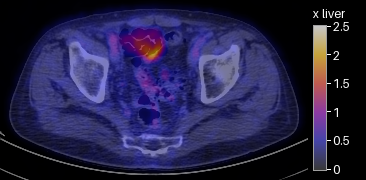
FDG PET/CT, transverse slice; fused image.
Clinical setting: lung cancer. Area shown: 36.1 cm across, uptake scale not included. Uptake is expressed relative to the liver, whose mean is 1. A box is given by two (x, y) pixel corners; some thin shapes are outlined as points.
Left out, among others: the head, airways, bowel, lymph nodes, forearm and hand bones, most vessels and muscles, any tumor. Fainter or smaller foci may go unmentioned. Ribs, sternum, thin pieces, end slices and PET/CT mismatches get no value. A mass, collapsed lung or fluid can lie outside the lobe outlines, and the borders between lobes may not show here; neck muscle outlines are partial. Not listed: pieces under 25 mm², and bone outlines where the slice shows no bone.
Pelvic level.
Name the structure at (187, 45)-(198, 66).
Left external iliac or femoral vein.
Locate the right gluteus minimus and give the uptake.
Outline (54, 49) (59, 50) (64, 73) (81, 97) (68, 94) (52, 79) (49, 60); about 0.3 x liver.
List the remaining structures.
Sacrum: (122, 134)-(181, 155); about 0.3 x liver
Right gluteus medius: (31, 55)-(63, 107); about 0.3 x liver
Left iliopsoas muscle: (203, 32)-(243, 53); about 0.3 x liver
Left gluteus maximus: (183, 112)-(267, 151); about 0.2 x liver
Right iliac bone and acetabulum: (69, 41)-(108, 102); about 0.3 x liver
Right gluteus maximus: (36, 105)-(122, 152); about 0.3 x liver
Right external iliac or femoral artery: (108, 39)-(115, 48)
Right external iliac vein: (111, 48)-(118, 63)
Right iliopsoas muscle: (66, 31)-(106, 57); about 0.4 x liver
Left gluteus minimus: outline (248, 51) (256, 56) (254, 80) (237, 98) (223, 102) (223, 98) (242, 75); about 0.3 x liver
Left gluteus medius: (235, 58)-(275, 112); about 0.3 x liver
Left external iliac or femoral artery: (195, 38)-(205, 47)
Left iliac bone and acetabulum: (199, 45)-(239, 103); about 0.2 x liver